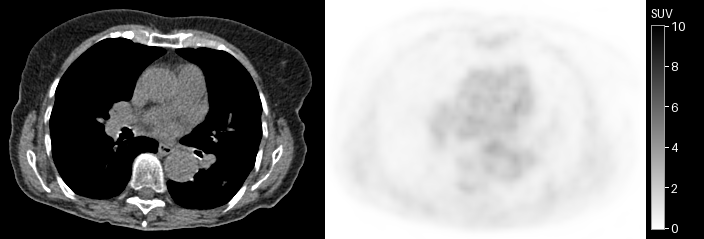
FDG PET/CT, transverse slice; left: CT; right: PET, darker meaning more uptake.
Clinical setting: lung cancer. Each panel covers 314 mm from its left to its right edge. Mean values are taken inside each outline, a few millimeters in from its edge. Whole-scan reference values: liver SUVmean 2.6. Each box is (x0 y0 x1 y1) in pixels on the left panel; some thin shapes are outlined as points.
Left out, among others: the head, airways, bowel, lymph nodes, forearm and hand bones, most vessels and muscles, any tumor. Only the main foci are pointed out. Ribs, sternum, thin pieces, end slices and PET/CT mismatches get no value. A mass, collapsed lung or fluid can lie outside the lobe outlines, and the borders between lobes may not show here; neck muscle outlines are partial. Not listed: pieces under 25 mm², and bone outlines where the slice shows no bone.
Thoracic level.
Outlined structures:
Lower lobe of the left lung: (168 155 250 208) and (185 137 193 145); mean SUV 0.8, well below the liver
Lower lobe of the right lung: (53 133 156 199); mean SUV 0.6, well below the liver
Middle lobe of the right lung: (49 80 129 142); mean SUV 0.5, well below the liver
Upper lobe of the left lung: (177 49 261 168); mean SUV 0.6, well below the liver
Upper lobe of the right lung: (59 38 164 97); mean SUV 0.4, well below the liver
Left atrium: (157 120 173 132)
Aorta: (142 67 173 99) and (165 152 196 182); mean SUV 2.0, below the liver
Pulmonary artery: (174 66 202 106) and (114 120 125 128); mean SUV 1.8, below the liver
Left paraspinal muscles: (150 209 185 222)
Right paraspinal muscles: (114 206 139 220); mean SUV 0.8
Left scapula: (252 147 282 188)
Right scapula: (27 151 49 191)
Sternum: (145 33 182 47)
Vertebra: (131 155 162 191) and (126 198 164 213); mean SUV 1.4
Right ribs: (49 80 58 97) and (45 107 50 122) and (45 135 50 156) and (59 178 75 199)
Left ribs: (260 93 267 114) and (262 123 267 136) and (256 150 261 171) and (223 187 244 211)